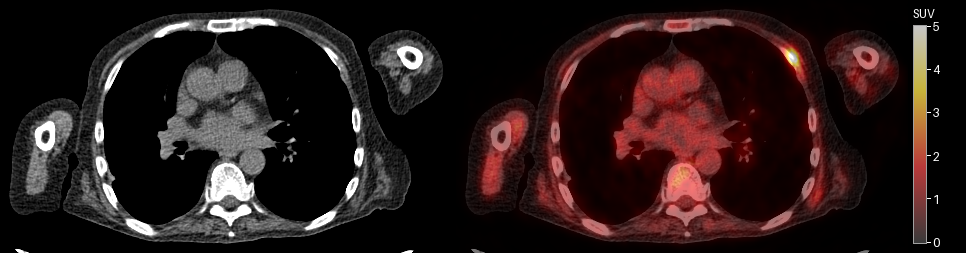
PET/CT with FDG, axial view; CT on the left, PET fused with CT on the right.
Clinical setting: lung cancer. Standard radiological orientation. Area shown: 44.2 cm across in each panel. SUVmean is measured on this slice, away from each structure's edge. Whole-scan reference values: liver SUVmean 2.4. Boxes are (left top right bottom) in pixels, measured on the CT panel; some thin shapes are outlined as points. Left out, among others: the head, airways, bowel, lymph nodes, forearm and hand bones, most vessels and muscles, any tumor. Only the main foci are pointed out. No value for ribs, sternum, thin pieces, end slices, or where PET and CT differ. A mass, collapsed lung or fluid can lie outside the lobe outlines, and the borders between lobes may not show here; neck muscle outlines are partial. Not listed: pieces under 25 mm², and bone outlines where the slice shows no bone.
Thoracic level.
On this slice:
Lower lobe of the left lung: (254 120 355 219); mean SUV 0.3, well below the liver
Lower lobe of the right lung: (113 151 216 224); mean SUV 0.3, well below the liver
Middle lobe of the right lung: outline 171,108 173,108 172,114 166,118 164,128 156,132 158,150 147,153 151,126 165,109
Upper lobe of the left lung: (217 26 350 139); mean SUV 0.3, well below the liver
Upper lobe of the right lung: (103 32 213 176); mean SUV 0.3, well below the liver
Left atrium: (197 106 250 145); mean SUV 1.3, below the liver
Aorta: (187 68 219 99) and (239 149 266 174); mean SUV 1.4, below the liver
Pulmonary artery: (217 62 246 90); mean SUV 1.4, below the liver
Left paraspinal muscles: (236 217 273 233); mean SUV 0.9
Right paraspinal muscles: (190 217 226 233); mean SUV 0.9
Left humerus: (397 46 422 68); mean SUV 1.1
Right humerus: (35 121 54 150); mean SUV 0.8
Sternum: (206 19 239 31)
Vertebra: (211 163 247 201) and (210 208 250 224); mean SUV 1.9
Right ribs: (154 26 172 37) and (105 62 121 91) and (96 123 102 142) and (97 157 105 176) and (103 185 116 208) and (126 220 156 234)
Left ribs: (265 20 276 25) and (325 48 339 70) and (353 109 359 131) and (354 149 363 165) and (345 179 356 199) and (305 212 333 228)
Focal uptake in the chest, left of the midline, next to the upper lobe of the left lung and a left rib, at (331 49 342 65): peak above the display maximum of SUV 5.